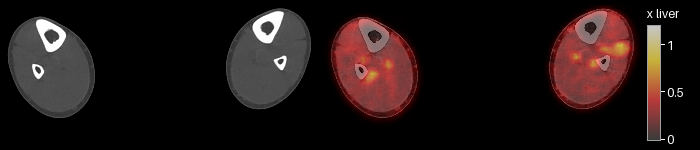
FDG PET/CT, axial view (bone window); left: CT; right: fused PET/CT.
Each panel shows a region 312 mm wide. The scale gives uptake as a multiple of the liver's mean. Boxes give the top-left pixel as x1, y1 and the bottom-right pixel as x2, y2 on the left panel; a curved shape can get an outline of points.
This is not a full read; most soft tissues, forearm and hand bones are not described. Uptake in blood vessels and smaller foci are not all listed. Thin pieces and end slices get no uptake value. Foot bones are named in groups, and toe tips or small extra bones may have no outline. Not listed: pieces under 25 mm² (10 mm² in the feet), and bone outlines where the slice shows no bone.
The slice passes through the lower legs.
| Structure | Location | Uptake |
|---|---|---|
| left fibula | x1=274 y1=55 x2=286 y2=69 | - |
| right fibula | x1=31 y1=63 x2=44 y2=79 | - |
| left tibia | x1=252 y1=9 x2=283 y2=43 | about 0.1 x liver |
| right tibia | x1=36 y1=18 x2=65 y2=53 | about 0.1 x liver |